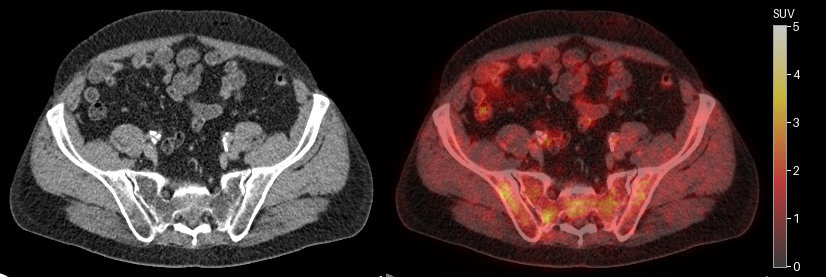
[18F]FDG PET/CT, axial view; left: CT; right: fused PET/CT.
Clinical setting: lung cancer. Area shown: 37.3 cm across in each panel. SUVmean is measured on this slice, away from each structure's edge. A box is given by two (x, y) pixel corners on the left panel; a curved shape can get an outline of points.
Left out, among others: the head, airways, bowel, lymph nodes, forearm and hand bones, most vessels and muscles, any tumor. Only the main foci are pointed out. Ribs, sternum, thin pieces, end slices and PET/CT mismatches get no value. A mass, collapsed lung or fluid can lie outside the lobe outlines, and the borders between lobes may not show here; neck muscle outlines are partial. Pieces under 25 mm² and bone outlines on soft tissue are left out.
Pelvis.
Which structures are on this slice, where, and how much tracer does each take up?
[{"structure": "left iliac artery", "location": "(223, 133)-(233, 141)"}, {"structure": "right iliac artery", "location": "(148, 132)-(159, 141)"}, {"structure": "left iliac vein", "location": "(227, 146)-(239, 158)"}, {"structure": "right iliac vein", "location": "(143, 144)-(156, 157)"}, {"structure": "left deep back muscles", "location": "(202, 235)-(222, 245)"}, {"structure": "right deep back muscles", "location": "(159, 230)-(189, 246)", "uptake": "SUVmean 1.1"}, {"structure": "left gluteus maximus", "location": "(248, 198)-(326, 242)", "uptake": "SUVmean 0.8"}, {"structure": "right gluteus maximus", "location": "(63, 202)-(130, 242)", "uptake": "SUVmean 0.8"}, {"structure": "left gluteus medius", "location": "(267, 122)-(346, 205)", "uptake": "SUVmean 1.0"}, {"structure": "right gluteus medius", "location": "(31, 144)-(113, 208)", "uptake": "SUVmean 0.9"}, {"structure": "left gluteus minimus", "location": "(293, 127)-(324, 166)"}, {"structure": "right gluteus minimus", "location": "(56, 149)-(62, 157)"}, {"structure": "left iliopsoas", "location": "(233, 102)-(312, 165)", "uptake": "SUVmean 1.0"}, {"structure": "right iliopsoas", "location": "(68, 121)-(144, 168)", "uptake": "SUVmean 0.9"}, {"structure": "left ilium", "location": "outline (314, 95) (329, 99) (329, 105) (321, 116) (312, 145) (276, 175) (249, 228) (241, 238) (233, 240) (228, 229) (242, 206) (245, 186) (250, 178) (247, 173) (257, 167) (273, 166) (296, 148) (310, 125)", "uptake": "SUVmean 1.7"}, {"structure": "right ilium", "location": "outline (59, 102) (62, 102) (65, 128) (76, 151) (100, 169) (129, 172) (126, 177) (133, 195) (153, 227) (153, 237) (149, 242) (134, 234) (111, 190) (60, 149) (46, 117)", "uptake": "SUVmean 1.9"}, {"structure": "sacrum", "location": "(128, 172)-(246, 231) and (174, 222)-(210, 245)", "uptake": "SUVmean 2.1"}]